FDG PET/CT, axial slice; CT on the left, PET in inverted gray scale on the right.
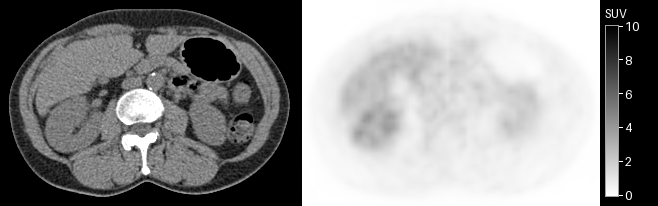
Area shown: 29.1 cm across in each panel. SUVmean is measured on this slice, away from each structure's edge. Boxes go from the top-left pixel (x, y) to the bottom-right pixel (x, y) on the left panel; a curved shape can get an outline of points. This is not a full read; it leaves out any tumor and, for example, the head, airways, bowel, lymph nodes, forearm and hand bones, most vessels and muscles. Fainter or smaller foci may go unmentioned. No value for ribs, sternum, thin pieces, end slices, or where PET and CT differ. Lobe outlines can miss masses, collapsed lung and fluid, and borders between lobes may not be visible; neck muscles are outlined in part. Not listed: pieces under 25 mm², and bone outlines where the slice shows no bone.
The slice passes through the abdomen.
| Structure | Location | Uptake |
|---|---|---|
| left kidney | (190, 105) to (225, 144) | SUVmean 1.8 |
| right kidney | (45, 96) to (98, 152) | SUVmean 2.9 |
| liver | (35, 34) to (140, 113) and (146, 34) to (186, 53) | SUVmean 2.2 |
| pancreas | (136, 57) to (155, 69) and (173, 64) to (180, 70) | - |
| stomach | (179, 36) to (238, 81) | SUVmean 0.3 |
| aorta | (146, 73) to (163, 89) | SUVmean 1.5 |
| inferior vena cava | (122, 77) to (140, 89) | - |
| left deep back muscles | (150, 142) to (212, 183) | SUVmean 0.6 |
| right deep back muscles | (75, 148) to (140, 184) | SUVmean 0.7 |
| left psoas | (166, 102) to (186, 132) | SUVmean 0.8 |
| right psoas | (99, 104) to (117, 138) | SUVmean 0.8 |
| vertebrae (parts of two levels) | (116, 90) to (163, 124) and outline (148, 134) (155, 134) (155, 139) (146, 148) (145, 164) (149, 172) (144, 173) (142, 171) (144, 163) (141, 149) (136, 144) (131, 144) (128, 137) (137, 136) (142, 139) and (122, 137) to (129, 149) | SUVmean 1.5 |